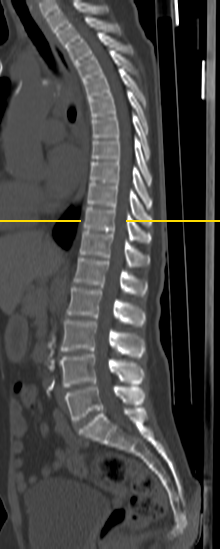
The yellow line on this side view shows where the following axial slice lies.
The slice is at T11.
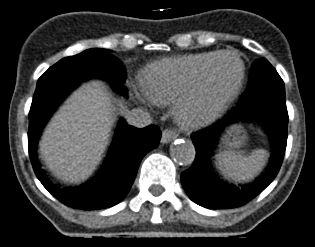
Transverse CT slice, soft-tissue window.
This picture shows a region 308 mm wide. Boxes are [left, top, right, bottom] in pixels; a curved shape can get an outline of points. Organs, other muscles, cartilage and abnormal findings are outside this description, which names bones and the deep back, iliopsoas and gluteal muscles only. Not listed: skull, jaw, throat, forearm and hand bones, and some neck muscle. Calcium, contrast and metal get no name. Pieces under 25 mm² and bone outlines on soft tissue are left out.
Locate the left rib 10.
At [257, 182, 276, 201].
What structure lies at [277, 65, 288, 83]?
Left rib 7.
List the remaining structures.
Right rib 6: [64, 45, 82, 55]
Right rib 9: [23, 134, 28, 155]
Right rib 11: [101, 199, 131, 214]
Left paraspinal muscles: [161, 207, 208, 224]
Sternum: [146, 44, 167, 49]
Left rib 11: [185, 199, 216, 215] and [174, 184, 183, 197]
Left rib 8: [286, 102, 293, 119]
T11: [130, 154, 180, 210]
Part of T10: [152, 207, 160, 223]
Right rib 7: [33, 64, 48, 78]
Right paraspinal muscles: [114, 207, 151, 221]
Left rib 9: [286, 136, 291, 158]
Left rib 6: [243, 40, 263, 53]
Right rib 8: [24, 97, 31, 115]
Right rib 10: [35, 179, 54, 199]